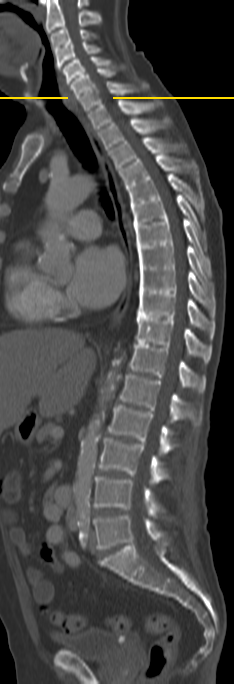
Sagittal CT along the spine; the yellow line, broken over the vertebra, marks the level of the next picture.
The slice is at C7.
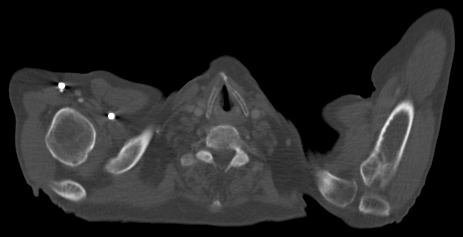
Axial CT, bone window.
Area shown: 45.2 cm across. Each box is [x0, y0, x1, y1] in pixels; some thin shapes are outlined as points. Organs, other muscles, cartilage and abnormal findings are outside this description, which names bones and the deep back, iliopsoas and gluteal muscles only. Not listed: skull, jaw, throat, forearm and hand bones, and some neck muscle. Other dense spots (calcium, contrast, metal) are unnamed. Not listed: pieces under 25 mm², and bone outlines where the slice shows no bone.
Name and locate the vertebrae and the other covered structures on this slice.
| Structure | Location |
|---|---|
| part of C6 | [219, 125, 232, 127] |
| C7 | outline 215,127 235,128 238,136 257,153 247,150 242,142 241,149 248,161 225,170 236,155 234,149 209,147 204,140 193,146 and [199, 156, 214, 162] |
| part of T1 | [181, 151, 211, 166] and [253, 162, 260, 169] |
| left clavicle | [316, 170, 356, 206] |
| right clavicle | [103, 128, 152, 174] |
| left humerus | [360, 96, 414, 190] |
| right humerus | [45, 107, 96, 166] |
| left scapula | [359, 186, 388, 215] |
| right scapula | [51, 179, 85, 201] |
| left paraspinal muscles (part) | [225, 170, 252, 201] |
| right paraspinal muscles (part) | [182, 165, 211, 196] |